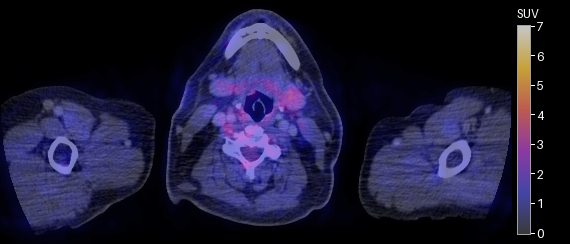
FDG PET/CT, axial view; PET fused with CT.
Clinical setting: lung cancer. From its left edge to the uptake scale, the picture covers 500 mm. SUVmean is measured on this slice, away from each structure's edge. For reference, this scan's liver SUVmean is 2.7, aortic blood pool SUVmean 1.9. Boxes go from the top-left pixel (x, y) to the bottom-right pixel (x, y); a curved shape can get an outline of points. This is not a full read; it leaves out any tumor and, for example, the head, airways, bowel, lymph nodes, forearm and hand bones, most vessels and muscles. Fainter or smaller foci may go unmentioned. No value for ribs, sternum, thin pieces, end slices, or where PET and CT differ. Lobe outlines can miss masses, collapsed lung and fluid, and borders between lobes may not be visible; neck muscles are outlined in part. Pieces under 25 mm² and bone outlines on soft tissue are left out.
Level of the middle cervical spine.
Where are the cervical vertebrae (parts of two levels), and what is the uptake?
At (244, 125) to (262, 135) and outline (235, 133) (242, 133) (244, 138) (254, 142) (260, 141) (265, 134) (268, 145) (279, 147) (279, 155) (276, 158) (266, 155) (253, 168) (253, 178) (249, 178) (243, 162) (223, 150) (226, 138) (237, 140); SUVmean 1.4.
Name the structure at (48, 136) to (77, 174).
Right humerus, SUVmean 1.2.
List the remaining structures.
Left humerus: (438, 141) to (470, 179); SUVmean 0.9